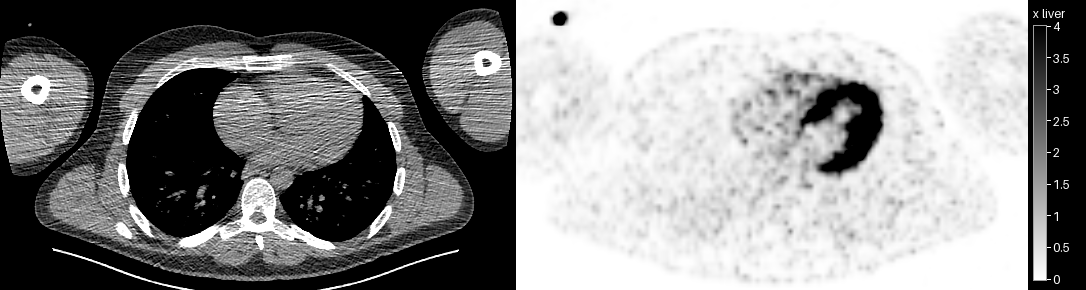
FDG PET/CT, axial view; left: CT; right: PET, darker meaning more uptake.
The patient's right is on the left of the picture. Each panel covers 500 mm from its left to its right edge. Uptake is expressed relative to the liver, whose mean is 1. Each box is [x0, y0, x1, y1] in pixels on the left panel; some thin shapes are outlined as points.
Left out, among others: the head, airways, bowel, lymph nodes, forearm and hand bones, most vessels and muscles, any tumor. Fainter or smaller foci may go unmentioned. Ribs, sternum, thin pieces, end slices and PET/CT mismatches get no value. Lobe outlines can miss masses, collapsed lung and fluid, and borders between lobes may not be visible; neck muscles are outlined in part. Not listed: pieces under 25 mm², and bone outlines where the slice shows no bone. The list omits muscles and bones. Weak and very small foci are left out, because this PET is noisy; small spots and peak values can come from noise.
The slice passes through the chest.
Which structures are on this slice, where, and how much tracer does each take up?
| Structure | Location | Uptake |
|---|---|---|
| left lower lobe | [281, 164, 393, 242] | mean uptake 0.5 times the liver's |
| right lower lobe | [126, 141, 241, 236] | mean uptake 0.4 times the liver's |
| right middle lobe | [130, 68, 235, 145] | mean uptake 0.2 times the liver's |
| left upper lobe | [338, 97, 395, 176] | mean uptake 0.4 times the liver's |
| myocardium | outline 324,82 350,89 359,98 362,120 356,138 344,154 327,165 311,165 306,158 327,155 348,134 352,109 346,96 336,91 321,92 299,114 279,123 277,118 303,93 | over 4 x liver, where the scale ends |
| left atrium | [252, 135, 303, 161] | mean uptake 1.1 times the liver's |
| right atrium | [214, 90, 270, 149] | mean uptake 0.9 times the liver's |
| left ventricle | [278, 92, 351, 157] | mean uptake 2.4 times the liver's |
| right ventricle | [244, 73, 325, 121] | mean uptake 1.4 times the liver's |
| aorta | [270, 167, 294, 190] | mean uptake 0.7 times the liver's |
There is a focus of increased uptake beside the right arm, where the CT shows air (peak over 4 x liver, where the scale ends), at [35, 11, 52, 25]. Uptake in or beside an arm can be tracer in a vein, in tubing or on the skin.